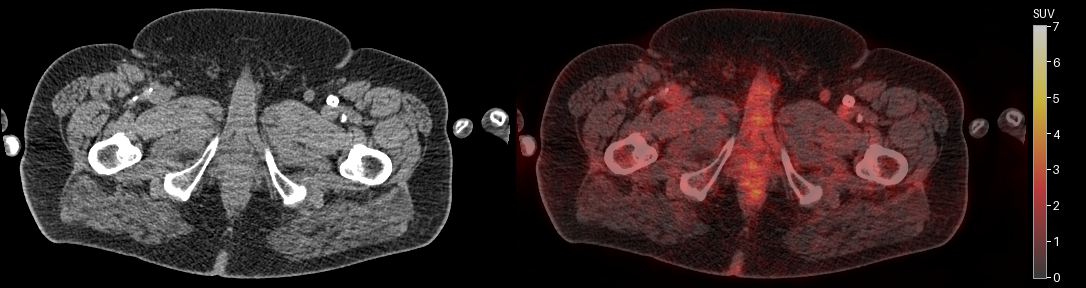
FDG PET/CT, axial slice; CT on the left, PET fused with CT on the right.
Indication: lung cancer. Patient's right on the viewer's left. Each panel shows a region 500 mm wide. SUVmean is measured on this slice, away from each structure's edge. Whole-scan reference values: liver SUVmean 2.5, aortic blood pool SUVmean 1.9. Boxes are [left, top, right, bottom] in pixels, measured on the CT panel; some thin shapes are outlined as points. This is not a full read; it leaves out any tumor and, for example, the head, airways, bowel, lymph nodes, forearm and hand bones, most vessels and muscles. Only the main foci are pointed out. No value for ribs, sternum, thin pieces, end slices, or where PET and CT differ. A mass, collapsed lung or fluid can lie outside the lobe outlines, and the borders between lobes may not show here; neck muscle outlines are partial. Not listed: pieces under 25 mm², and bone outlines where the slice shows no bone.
Pelvic level.
Structures:
Left gluteus maximus: [272, 195, 408, 256]; SUVmean about 0.6
Right gluteus maximus: [67, 180, 187, 240]; SUVmean about 0.6
Left iliopsoas: [348, 130, 360, 142]
Right iliopsoas: [118, 115, 131, 131]
Left inferior pubic (ischiopubic) ramus and ischium: outline 265,149 269,149 279,172 305,189 302,200 294,203 283,201 272,180; SUVmean about 1.0
Right inferior pubic (ischiopubic) ramus and ischium: outline 215,138 217,143 213,155 187,199 169,194 164,187 165,176 195,164; SUVmean about 1.2
Left femur: [340, 144, 391, 184]; SUVmean about 1.2
Right femur: [88, 133, 140, 174]; SUVmean about 1.4